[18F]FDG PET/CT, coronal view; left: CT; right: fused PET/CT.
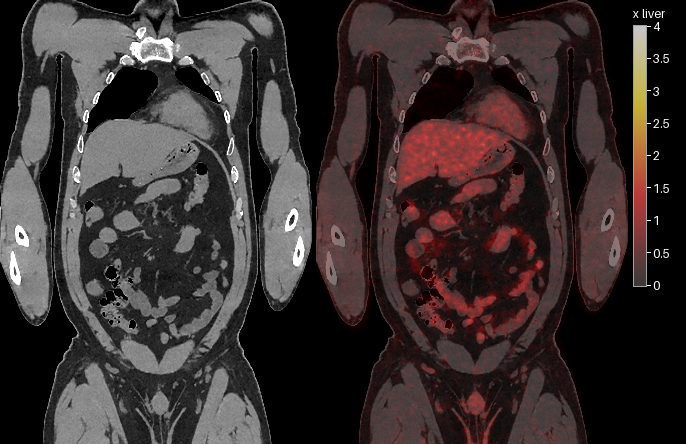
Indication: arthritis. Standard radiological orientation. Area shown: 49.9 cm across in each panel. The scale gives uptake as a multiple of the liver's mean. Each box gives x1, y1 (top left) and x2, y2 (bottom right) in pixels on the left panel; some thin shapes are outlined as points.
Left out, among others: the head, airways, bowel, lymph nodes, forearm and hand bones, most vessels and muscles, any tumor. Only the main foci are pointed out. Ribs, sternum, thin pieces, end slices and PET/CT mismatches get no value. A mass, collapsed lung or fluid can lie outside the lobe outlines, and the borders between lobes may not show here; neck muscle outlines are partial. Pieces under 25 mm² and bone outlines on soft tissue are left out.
The plane lies in the front part of the trunk.
| Structure | Location | Uptake |
|---|---|---|
| liver | x1=79 y1=119 x2=193 y2=194 | mean uptake on this slice 1.0 times the whole liver's mean |
| right middle lobe | x1=87 y1=88 x2=151 y2=130 | mean uptake 0.1 times the liver's |
| left upper lobe | x1=175 y1=68 x2=216 y2=100 | mean uptake 0.1 times the liver's |
| right upper lobe | x1=105 y1=68 x2=156 y2=90 | mean uptake 0.1 times the liver's |
| stomach | outline 190,140 197,146 198,153 195,160 181,172 158,175 140,185 132,183 133,176 150,173 161,161 168,157 175,146 | mean uptake 0.5 times the liver's |
| right ventricle | x1=162 y1=90 x2=209 y2=135 | mean uptake 0.7 times the liver's |
| right clavicle | x1=136 y1=26 x2=145 y2=37 | - |
| sternum | x1=138 y1=38 x2=172 y2=62 | - |
| right ribs | x1=129 y1=43 x2=139 y2=58 and x1=119 y1=55 x2=128 y2=63 and x1=106 y1=73 x2=112 y2=83 and x1=93 y1=93 x2=98 y2=103 and x1=83 y1=111 x2=88 y2=122 and x1=77 y1=135 x2=81 y2=152 and x1=72 y1=166 x2=79 y2=182 | - |
| left ribs | x1=187 y1=56 x2=192 y2=63 and x1=202 y1=73 x2=209 y2=83 and x1=214 y1=91 x2=220 y2=100 and x1=225 y1=111 x2=229 y2=122 and x1=227 y1=139 x2=234 y2=154 and x1=232 y1=166 x2=237 y2=178 | - |